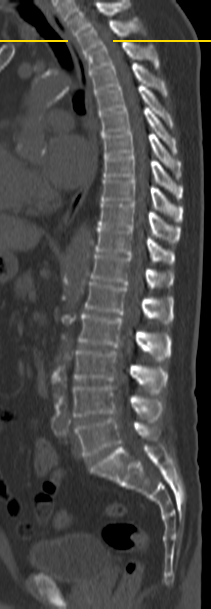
The yellow line on this side view shows where the following axial slice lies.
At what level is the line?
The line runs through the body of T2.
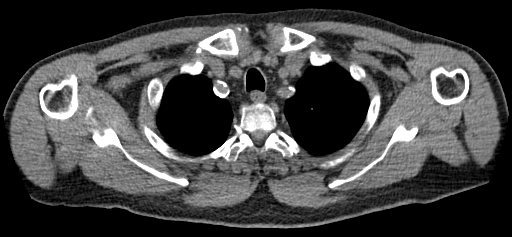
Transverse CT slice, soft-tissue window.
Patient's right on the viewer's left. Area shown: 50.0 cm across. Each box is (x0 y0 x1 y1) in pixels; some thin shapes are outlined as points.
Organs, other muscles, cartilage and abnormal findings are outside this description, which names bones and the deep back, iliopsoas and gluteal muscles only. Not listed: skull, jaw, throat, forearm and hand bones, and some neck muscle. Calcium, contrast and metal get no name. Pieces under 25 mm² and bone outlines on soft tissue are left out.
Labeled structures:
- T2 vertebra: (241 104 275 131)
- Part of T3: (266 133 291 157) and (226 135 251 160)
- Left 1st rib: (311 53 330 64)
- Left 2nd rib: (351 67 364 80)
- Left 3rd rib: (368 96 379 129) and (277 130 298 152)
- Left 4th rib: (329 158 342 165)
- Right 1st rib: (181 64 202 74)
- Right 2nd rib: (147 81 162 106)
- Right 3rd rib: (146 129 177 158) and (201 126 241 158)
- Left clavicle: (280 28 315 51)
- Right clavicle: (197 29 238 54)
- Left humerus: (430 67 468 104)
- Right humerus: (40 75 78 119)
- Left scapula: outline 401,125 417,128 411,139 393,143 381,159 357,177 333,187 330,185 336,180 357,174 379,158
- Right scapula: outline 90,109 97,124 110,128 133,159 173,178 183,178 186,183 182,185 158,177 130,160 116,146 100,146 87,118
- Left deep back muscles: (264 152 297 178)
- Right deep back muscles: (221 150 256 181)